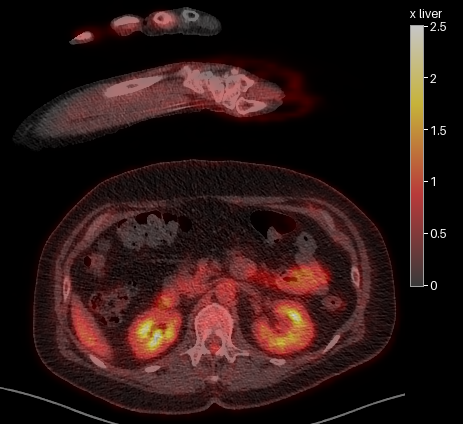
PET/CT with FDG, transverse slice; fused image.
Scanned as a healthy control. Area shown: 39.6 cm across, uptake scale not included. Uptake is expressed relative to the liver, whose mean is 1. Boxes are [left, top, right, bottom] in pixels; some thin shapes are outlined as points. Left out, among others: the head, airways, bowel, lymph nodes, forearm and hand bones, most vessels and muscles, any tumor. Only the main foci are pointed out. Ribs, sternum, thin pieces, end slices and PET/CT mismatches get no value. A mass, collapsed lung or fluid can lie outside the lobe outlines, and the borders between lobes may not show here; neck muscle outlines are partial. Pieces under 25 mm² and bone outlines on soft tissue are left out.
Abdominal level.
The left kidney is at [251, 299, 313, 354], mean uptake 1.2 times the liver's. Right kidney [129, 309, 180, 358]: mean uptake 1.3 times the liver's. Liver [69, 293, 114, 360]: here 0.8 times the whole liver's mean. Pancreas [174, 266, 208, 292]: mean uptake 0.6 times the liver's. The aorta is at [215, 279, 236, 303], mean uptake 0.8 times the liver's. Inferior vena cava: [188, 286, 205, 297]. Left deep back muscles, [222, 356, 278, 389], mean uptake 0.2 times the liver's. Right deep back muscles [147, 361, 207, 392]: mean uptake 0.2 times the liver's. The vertebra is at [188, 304, 247, 366], mean uptake 0.7 times the liver's. The right ribs are at [63, 279, 69, 299] and [91, 356, 105, 367] and [147, 365, 159, 370]. The left ribs are at [351, 268, 359, 287] and [324, 336, 338, 352] and [270, 359, 284, 364].
On PET there is increased uptake at [291, 313, 299, 320], in or next to the left kidney (peak uptake 2.4 times the liver's mean). Increased uptake in or close to the right kidney lies at [141, 324, 148, 333] and [150, 332, 160, 345]; brightest of these: peak over 2.5 x liver, where the scale ends.